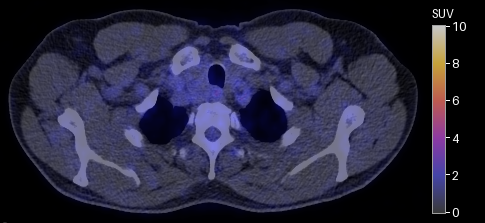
PET/CT with FDG, transverse slice; fused image.
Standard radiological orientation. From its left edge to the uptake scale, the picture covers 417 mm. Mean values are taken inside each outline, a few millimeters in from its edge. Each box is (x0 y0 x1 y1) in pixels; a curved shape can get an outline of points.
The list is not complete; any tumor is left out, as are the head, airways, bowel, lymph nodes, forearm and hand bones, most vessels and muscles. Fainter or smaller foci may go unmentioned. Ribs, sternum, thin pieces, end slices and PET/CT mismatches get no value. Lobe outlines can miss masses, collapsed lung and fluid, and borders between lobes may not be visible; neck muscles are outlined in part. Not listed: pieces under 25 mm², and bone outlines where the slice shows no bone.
Lower neck and top of the chest.
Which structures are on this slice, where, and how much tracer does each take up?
Outlined structures:
Left upper lobe: (242 92 284 141); SUVmean 0.5
Right upper lobe: (142 100 185 142); SUVmean 0.5
Left thyroid lobe: (214 59 238 90)
Right thyroid lobe: (194 59 213 89); SUVmean 1.4
Left deep back muscles: (219 148 245 178); SUVmean 0.6
Right deep back muscles: (174 146 207 175); SUVmean 0.7
Left clavicle: (230 45 260 69); SUVmean 1.1
Right clavicle: (168 47 198 73); SUVmean 1.1
Left scapula: outline 349,105 358,106 364,115 361,124 348,135 346,177 336,179 338,160 330,153 289,177 288,174 285,179 288,172 332,141 340,117; SUVmean 0.9
Right scapula: outline 68,107 80,116 90,147 104,159 126,168 136,179 114,167 91,161 85,172 88,184 80,185 74,181 80,167 75,137 58,120; SUVmean 0.8
Vertebrae (parts of three levels): (200 103 230 113) and (192 108 233 178) and (237 149 242 155); SUVmean 1.5
Right ribs: (136 91 156 113) and (189 115 193 123) and (126 129 142 145)
Left ribs: (271 89 292 110) and (231 114 239 127) and (282 128 298 145)